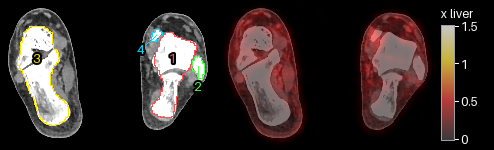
[18F]FDG PET/CT, transverse slice; left: CT; right: fused PET/CT.
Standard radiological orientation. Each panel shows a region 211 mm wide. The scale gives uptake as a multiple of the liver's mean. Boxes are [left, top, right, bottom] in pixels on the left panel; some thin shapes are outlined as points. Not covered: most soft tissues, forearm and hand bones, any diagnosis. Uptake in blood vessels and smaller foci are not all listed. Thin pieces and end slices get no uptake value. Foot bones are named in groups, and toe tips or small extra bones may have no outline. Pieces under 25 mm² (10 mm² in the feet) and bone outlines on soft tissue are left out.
The slice passes through the ankles or feet.
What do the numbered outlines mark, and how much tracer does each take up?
1: left tarsal bones, about 0.1 x liver
2: left fibula
3: right tarsal bones, about 0.1 x liver
4: left tibia